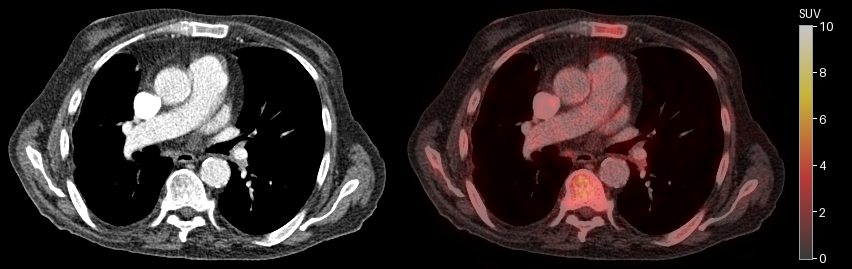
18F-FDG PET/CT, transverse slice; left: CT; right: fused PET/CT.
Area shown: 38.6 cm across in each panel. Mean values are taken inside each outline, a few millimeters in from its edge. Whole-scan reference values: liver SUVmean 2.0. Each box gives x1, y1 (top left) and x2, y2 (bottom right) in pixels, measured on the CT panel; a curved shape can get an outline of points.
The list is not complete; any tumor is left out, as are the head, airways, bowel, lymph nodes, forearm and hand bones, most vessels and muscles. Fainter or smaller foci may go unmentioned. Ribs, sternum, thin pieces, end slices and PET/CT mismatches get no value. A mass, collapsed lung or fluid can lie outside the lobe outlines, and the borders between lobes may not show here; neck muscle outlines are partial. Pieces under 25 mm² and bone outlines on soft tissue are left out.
Thoracic level.
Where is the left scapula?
Outline 351,180 357,180 356,187 343,196 330,213 301,228 311,218 318,218 326,214 337,200 344,185.
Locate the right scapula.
Outline 29,146 39,153 47,177 63,195 57,194 49,186 43,173 31,162 26,152.
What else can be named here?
Pulmonary artery: outline 203,56 218,60 225,74 224,89 210,112 198,124 172,138 131,144 129,133 137,125 182,105 193,96 191,65 and x1=237 y1=150 x2=247 y2=159; mean SUV 1.7, similar to the liver
Left ribs: x1=290 y1=51 x2=316 y2=79 and x1=322 y1=108 x2=330 y2=132 and x1=317 y1=156 x2=329 y2=186 and x1=206 y1=207 x2=215 y2=224 and outline 299,214 302,216 298,226 281,241 270,246 253,242 265,239
Right paraspinal muscles: x1=145 y1=227 x2=178 y2=246; mean SUV 0.7
Left paraspinal muscles: x1=191 y1=230 x2=229 y2=247; mean SUV 0.5
Right ribs: x1=94 y1=34 x2=142 y2=69 and x1=68 y1=91 x2=79 y2=113 and x1=60 y1=130 x2=67 y2=158 and outline 68,182 72,183 81,197 87,210 88,219 95,225 96,229 88,224 77,210 69,193 and x1=152 y1=205 x2=168 y2=224
Lower lobe of the right lung: x1=76 y1=153 x2=172 y2=224; mean SUV 0.4, well below the liver
Vertebrae (parts of two levels): x1=166 y1=170 x2=205 y2=210 and x1=166 y1=217 x2=204 y2=232 and x1=180 y1=231 x2=187 y2=241; mean SUV 3.8
Upper lobe of the left lung: x1=236 y1=48 x2=324 y2=162; mean SUV 0.4, well below the liver
Aorta: x1=154 y1=68 x2=190 y2=102 and x1=200 y1=157 x2=230 y2=187; mean SUV 1.4, below the liver
Lower lobe of the left lung: x1=219 y1=156 x2=319 y2=233; mean SUV 0.4, well below the liver
Sternum: x1=189 y1=22 x2=227 y2=37
Upper lobe of the right lung: x1=73 y1=54 x2=139 y2=169; mean SUV 0.4, well below the liver